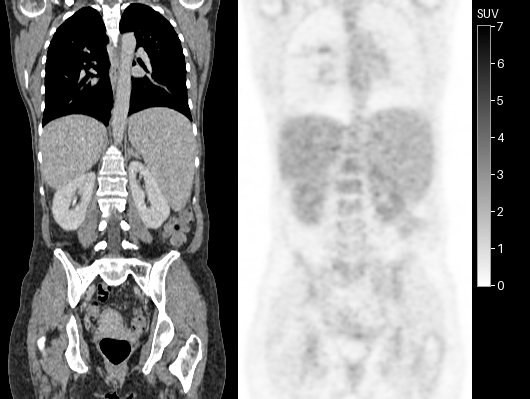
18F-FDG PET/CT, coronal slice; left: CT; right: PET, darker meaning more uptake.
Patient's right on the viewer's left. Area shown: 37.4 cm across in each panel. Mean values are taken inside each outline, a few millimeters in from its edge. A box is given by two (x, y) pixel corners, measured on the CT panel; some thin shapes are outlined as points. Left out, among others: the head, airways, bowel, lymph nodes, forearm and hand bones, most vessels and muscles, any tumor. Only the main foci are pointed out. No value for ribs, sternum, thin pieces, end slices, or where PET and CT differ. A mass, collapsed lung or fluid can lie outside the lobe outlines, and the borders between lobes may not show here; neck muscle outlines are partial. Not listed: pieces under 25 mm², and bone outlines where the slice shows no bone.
The plane lies in the middle of the trunk.
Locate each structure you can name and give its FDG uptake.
Structures:
- Left adrenal gland: (128, 148)-(132, 156)
- Right adrenal gland: (93, 155)-(98, 164)
- Left kidney: (128, 161)-(169, 228); SUVmean 2.1
- Right kidney: (52, 170)-(94, 229); SUVmean 1.9
- Liver: (40, 114)-(105, 188); SUVmean 2.2
- Left lower lobe: (128, 60)-(190, 119); SUVmean 0.5
- Right lower lobe: (43, 49)-(112, 125); SUVmean 0.5
- Left upper lobe: (119, 4)-(185, 70); SUVmean 0.5
- Right upper lobe: (46, 7)-(107, 63); SUVmean 0.5
- Spleen: (129, 109)-(193, 209); SUVmean 1.9
- Aorta: (112, 34)-(135, 143); SUVmean 1.5
- Pulmonary artery: (138, 51)-(148, 61)
- Right gluteus maximus: (28, 294)-(39, 340) and (30, 350)-(39, 376) and (41, 386)-(45, 392); SUVmean 0.6
- Left gluteus medius: (166, 259)-(203, 332); SUVmean 0.7
- Right gluteus medius: (38, 257)-(65, 325); SUVmean 0.7
- Left gluteus minimus: (172, 315)-(187, 332); SUVmean 0.7
- Left psoas: outline (129, 184) (129, 192) (131, 193) (136, 213) (147, 230) (147, 239) (142, 239) (137, 235) (130, 220) (127, 209); SUVmean 0.8
- Right psoas: (78, 185)-(96, 244); SUVmean 0.7
- Right iliacus: (67, 253)-(74, 265)
- Left ilium, acetabulum and ischium: outline (170, 251) (176, 251) (178, 256) (170, 262) (164, 273) (164, 314) (169, 318) (173, 332) (167, 344) (162, 348) (159, 359) (151, 365) (147, 374) (144, 374) (143, 365) (151, 355) (153, 335) (158, 321) (158, 307) (146, 291) (148, 279) (151, 278) (154, 262) (162, 259); SUVmean 1.4
- Right hip bone: (65, 317)-(86, 372); SUVmean 1.6
- Right ilium: outline (55, 249) (62, 251) (72, 264) (80, 281) (80, 295) (73, 306) (69, 302) (67, 273) (61, 260) (57, 258) (54, 252); SUVmean 1.4
- Sacrum: (76, 259)-(150, 291); SUVmean 1.5
- Right clavicle: (65, 0)-(72, 5)
- Left femur: (169, 335)-(201, 392); SUVmean 0.9
- Right femur: (38, 337)-(43, 349)
- Left humerus: (179, 0)-(202, 8); SUVmean 0.7
- Right humerus: (20, 0)-(45, 18); SUVmean 0.6
- Right scapula: (25, 71)-(26, 85)
- Vertebrae (parts of 10 levels): (97, 0)-(101, 1) and (102, 4)-(119, 18) and (104, 19)-(118, 33) and (109, 32)-(118, 44) and (106, 146)-(119, 154) and (99, 157)-(125, 173) and (97, 178)-(127, 194) and (97, 199)-(124, 214) and (99, 221)-(105, 229) and (120, 221)-(129, 229) and (94, 240)-(105, 250) and (122, 240)-(137, 248); SUVmean 2.1
- Right ribs: (93, 6)-(100, 8) and (63, 11)-(72, 18) and (50, 28)-(54, 35) and (44, 41)-(48, 48) and (43, 56)-(45, 63) and (41, 69)-(44, 76) and (41, 86)-(44, 93) and (41, 103)-(43, 111) and (38, 124)-(40, 134) and (38, 154)-(40, 162) and (40, 187)-(42, 194)
- Left ribs: (121, 4)-(127, 8) and (152, 7)-(162, 12) and (170, 21)-(174, 25) and (179, 34)-(182, 40) and (183, 49)-(186, 55) and (186, 64)-(189, 70) and (186, 79)-(189, 87) and (188, 99)-(190, 108) and (193, 124)-(195, 134) and (195, 157)-(197, 166) and (193, 197)-(194, 201)